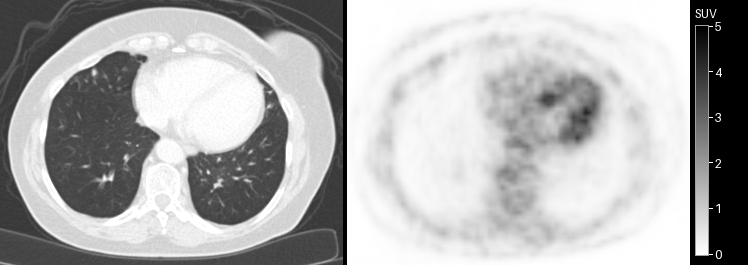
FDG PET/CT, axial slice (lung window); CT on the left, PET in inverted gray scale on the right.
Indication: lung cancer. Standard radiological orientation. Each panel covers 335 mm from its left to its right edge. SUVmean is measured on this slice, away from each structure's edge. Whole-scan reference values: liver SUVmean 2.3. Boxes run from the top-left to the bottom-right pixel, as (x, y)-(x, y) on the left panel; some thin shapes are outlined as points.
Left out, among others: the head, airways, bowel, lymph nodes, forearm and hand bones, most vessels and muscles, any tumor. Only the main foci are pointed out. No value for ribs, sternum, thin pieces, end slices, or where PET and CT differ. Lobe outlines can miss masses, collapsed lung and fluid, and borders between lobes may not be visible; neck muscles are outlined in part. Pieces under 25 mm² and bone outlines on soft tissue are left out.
The slice passes through the chest.
Outlined structures:
- Lower lobe of the left lung: (186, 121)-(287, 225); mean SUV 0.3, well below the liver
- Lower lobe of the right lung: (45, 92)-(156, 217); mean SUV 0.3, well below the liver
- Middle lobe of the right lung: (59, 50)-(147, 105); mean SUV 0.3, well below the liver
- Upper lobe of the left lung: (257, 75)-(287, 121)
- Heart muscle: outline (237, 72) (252, 75) (259, 82) (261, 112) (244, 140) (230, 148) (209, 148) (202, 136) (227, 138) (245, 125) (256, 101) (253, 84) (247, 80) (232, 81) (215, 97) (194, 106) (188, 114) (186, 104) (212, 82); mean SUV 2.4, similar to the liver
- Left atrium: (180, 116)-(201, 135)
- Right atrium: (134, 73)-(184, 128); mean SUV 1.4, below the liver
- Left ventricle: (189, 81)-(255, 138); mean SUV 2.3, similar to the liver
- Right ventricle: (163, 56)-(236, 105); mean SUV 1.3, below the liver
- Aorta: (156, 139)-(184, 163); mean SUV 1.7, below the liver
- Left paraspinal muscles: (168, 216)-(205, 243); mean SUV 1.1
- Right paraspinal muscles: (114, 215)-(159, 238); mean SUV 1.0
- Vertebrae (parts of two levels): (137, 164)-(187, 220) and (157, 212)-(167, 225); mean SUV 1.8
- Right ribs: (80, 58)-(98, 68) and (49, 81)-(62, 97) and (40, 121)-(45, 143) and (43, 172)-(65, 209) and (106, 205)-(138, 225)
- Left ribs: (257, 69)-(273, 83) and (282, 99)-(292, 120) and (286, 142)-(290, 165) and (253, 189)-(282, 223) and (188, 211)-(219, 232)